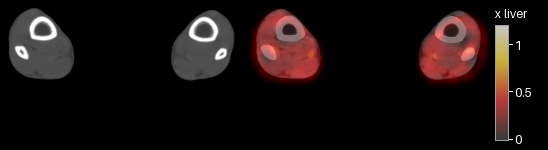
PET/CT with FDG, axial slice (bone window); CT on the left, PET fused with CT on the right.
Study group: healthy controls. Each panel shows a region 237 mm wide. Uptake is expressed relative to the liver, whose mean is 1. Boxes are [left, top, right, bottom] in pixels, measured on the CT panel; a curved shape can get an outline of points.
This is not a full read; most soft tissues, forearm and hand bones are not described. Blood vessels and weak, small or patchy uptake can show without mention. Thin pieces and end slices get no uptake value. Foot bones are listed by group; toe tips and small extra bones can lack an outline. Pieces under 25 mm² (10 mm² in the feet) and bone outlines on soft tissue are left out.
The slice passes through the lower legs.
Structures:
- Left fibula: [215, 47, 226, 60]
- Right fibula: [15, 45, 28, 59]
- Left tibia: [188, 16, 218, 42]; about 0.1 x liver
- Right tibia: [29, 15, 57, 41]; about 0.1 x liver